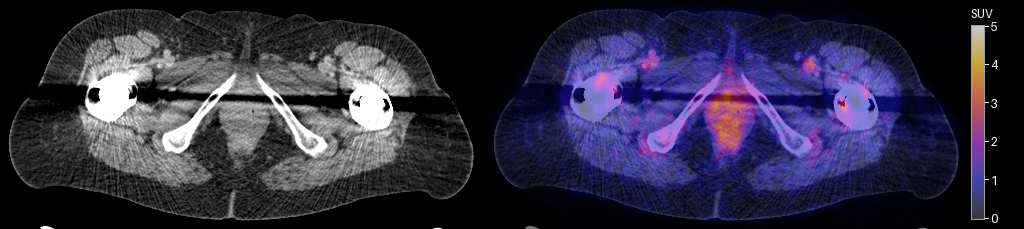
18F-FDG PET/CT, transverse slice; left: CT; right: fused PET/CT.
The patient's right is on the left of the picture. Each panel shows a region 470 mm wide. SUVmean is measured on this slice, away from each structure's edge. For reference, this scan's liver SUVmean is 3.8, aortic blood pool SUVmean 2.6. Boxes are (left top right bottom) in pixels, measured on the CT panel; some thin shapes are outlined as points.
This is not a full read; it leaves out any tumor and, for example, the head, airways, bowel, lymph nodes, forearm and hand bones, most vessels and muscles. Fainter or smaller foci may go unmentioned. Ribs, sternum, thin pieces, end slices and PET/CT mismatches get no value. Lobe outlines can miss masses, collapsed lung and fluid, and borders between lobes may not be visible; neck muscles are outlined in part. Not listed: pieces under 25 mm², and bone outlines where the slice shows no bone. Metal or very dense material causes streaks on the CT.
Pelvic level.
Structures:
- Left gluteus maximus: (266 139 393 189); SUVmean 0.9
- Right gluteus maximus: (91 129 207 183); SUVmean 0.8
- Left hip bone: outline 256,75 278,93 305,129 322,138 325,142 322,151 312,155 297,145 283,116 254,81; SUVmean 1.2
- Right hip bone: outline 232,75 235,78 230,88 202,116 188,145 179,152 166,151 163,135 187,124 209,95; SUVmean 1.6
- Left femur: (349 84 392 129); SUVmean 1.3
- Right femur: (86 74 135 121); SUVmean 1.2